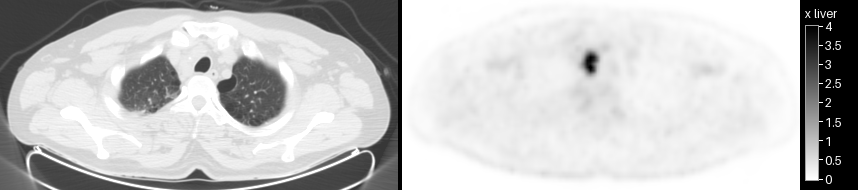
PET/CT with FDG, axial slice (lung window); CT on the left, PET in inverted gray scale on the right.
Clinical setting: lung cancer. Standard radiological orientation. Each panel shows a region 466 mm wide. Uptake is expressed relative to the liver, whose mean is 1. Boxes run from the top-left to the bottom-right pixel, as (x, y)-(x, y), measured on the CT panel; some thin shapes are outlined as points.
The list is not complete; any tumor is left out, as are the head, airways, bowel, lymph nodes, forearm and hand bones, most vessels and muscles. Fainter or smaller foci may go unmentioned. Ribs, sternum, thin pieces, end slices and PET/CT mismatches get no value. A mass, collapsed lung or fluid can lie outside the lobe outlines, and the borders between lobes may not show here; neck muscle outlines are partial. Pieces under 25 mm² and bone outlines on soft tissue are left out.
Lower neck and top of the chest.
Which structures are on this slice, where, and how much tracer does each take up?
Left upper lobe, (217, 55)-(286, 126), mean uptake 0.2 times the liver's. The right upper lobe is at (118, 55)-(180, 115), mean uptake 0.3 times the liver's. Left deep back muscles, (199, 117)-(224, 141), mean uptake 0.3 times the liver's. Right deep back muscles (162, 113)-(191, 140): mean uptake 0.3 times the liver's. The left clavicle is at (218, 36)-(228, 48). Right clavicle: (172, 31)-(188, 46). Left scapula at outline (320, 112) (331, 113) (333, 118) (329, 122) (316, 124) (300, 139) (293, 147) (291, 160) (282, 158) (283, 144) (260, 148) (254, 152) (259, 144) (268, 144) (269, 141) (301, 133). Right scapula, outline (69, 106) (78, 108) (92, 126) (130, 135) (140, 145) (119, 134) (109, 134) (101, 141) (108, 154) (106, 157) (99, 157) (97, 143) (83, 126) (77, 120) (61, 115) (61, 111), mean uptake 0.3 times the liver's. Sternum: (182, 21)-(229, 38). Vertebrae (parts of two levels) at (194, 77)-(213, 90) and outline (193, 79) (195, 79) (190, 84) (203, 93) (209, 95) (210, 102) (221, 115) (224, 121) (223, 123) (221, 124) (217, 123) (214, 118) (209, 113) (206, 111) (201, 111) (202, 108) (207, 102) (205, 97) (201, 94) (196, 94) (194, 95) (190, 100) (190, 103) (194, 109) (195, 113) (193, 113) (191, 111) (175, 111) (174, 112) (171, 111) (171, 108) (173, 106) (178, 103) (183, 102) (188, 97) (189, 94) (189, 86) (191, 81). The right ribs are at (141, 47)-(160, 62) and (111, 68)-(123, 84) and (175, 88)-(186, 102) and (106, 98)-(120, 117). The left ribs are at (244, 46)-(260, 57) and (279, 62)-(292, 85) and outline (215, 95) (220, 106) (250, 132) (272, 125) (288, 114) (290, 116) (268, 134) (248, 134) (226, 121) (213, 101).
A focus of increased uptake lies in the lower neck or upper chest, near the midline, at (179, 50)-(196, 75); peak over 4 x liver, where the scale ends.